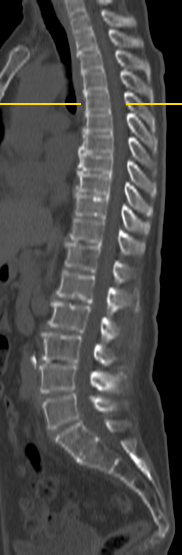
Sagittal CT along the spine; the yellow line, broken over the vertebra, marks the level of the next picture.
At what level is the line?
The line runs through the body of T5.
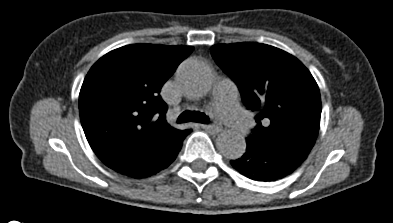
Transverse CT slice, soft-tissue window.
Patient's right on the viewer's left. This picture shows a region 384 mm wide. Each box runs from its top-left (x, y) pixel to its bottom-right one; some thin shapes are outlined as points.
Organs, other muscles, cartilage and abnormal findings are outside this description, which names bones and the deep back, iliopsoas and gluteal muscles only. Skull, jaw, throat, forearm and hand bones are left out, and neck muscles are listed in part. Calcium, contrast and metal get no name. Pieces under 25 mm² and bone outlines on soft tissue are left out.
The T5 vertebra is at (184, 133) to (216, 161) and (177, 168) to (218, 190). The part of T6 is at (207, 167) to (215, 172). Left 3rd rib: (260, 37) to (293, 53). Left 4th rib: (310, 67) to (324, 87). Left 5th rib at (321, 107) to (327, 135). Left 6th rib: outline (218, 156) (228, 168) (256, 182) (276, 182) (296, 173) (298, 175) (273, 192) (254, 190) (238, 185) (216, 163). Right 3rd rib at (99, 41) to (127, 56). Right 4th rib: (71, 74) to (82, 100). Right 5th rib: outline (76, 122) (78, 122) (82, 133) (86, 137) (87, 144) (92, 150) (96, 163) (109, 175) (102, 172) (83, 150) (77, 136). Right 6th rib: (162, 163) to (180, 176). The sternum is at (187, 31) to (214, 44). Left scapula: outline (334, 150) (342, 150) (343, 154) (338, 160) (328, 164) (322, 170) (313, 185) (292, 197) (290, 196) (292, 192) (304, 189) (314, 180) (329, 154). Right scapula at outline (53, 138) (63, 142) (72, 162) (79, 170) (88, 176) (100, 179) (106, 185) (101, 185) (79, 172) (65, 153) (55, 150) (50, 145) (49, 140). Left deep back muscles: (205, 181) to (238, 200). Right deep back muscles: (159, 181) to (193, 200).